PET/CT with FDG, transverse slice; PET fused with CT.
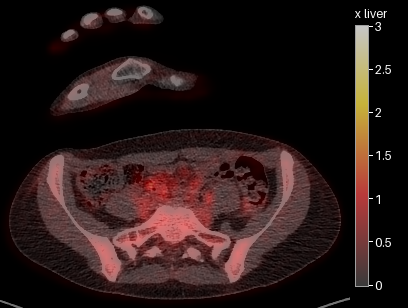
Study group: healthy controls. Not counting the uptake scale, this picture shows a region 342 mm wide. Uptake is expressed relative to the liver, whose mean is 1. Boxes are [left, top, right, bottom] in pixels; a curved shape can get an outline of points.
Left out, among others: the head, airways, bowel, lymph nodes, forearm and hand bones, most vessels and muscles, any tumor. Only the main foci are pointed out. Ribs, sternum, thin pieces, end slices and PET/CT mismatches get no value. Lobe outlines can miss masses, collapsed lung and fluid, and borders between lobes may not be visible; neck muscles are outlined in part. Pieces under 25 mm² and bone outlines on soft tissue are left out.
Pelvic level.
The right iliac artery is at [142, 192, 151, 200]. The left iliac vein is at [192, 200, 213, 222]. Right iliac vein at [142, 200, 153, 213]. Left paraspinal muscles [177, 263, 222, 284]: about 0.2 x liver. The right paraspinal muscles are at [123, 260, 167, 282], about 0.2 x liver. Left gluteus medius outline 299,174 304,175 308,185 304,217 281,244 249,265 249,251 285,210: about 0.2 x liver. The right gluteus medius is at outline 40,185 47,188 70,224 90,243 99,258 96,265 49,230 38,208, about 0.2 x liver. Left psoas muscle [206, 183, 237, 213]: about 0.2 x liver. Left iliacus muscle outline 279,172 282,194 273,213 261,227 245,236 238,236 238,229 271,202 277,190: about 0.2 x liver. Right psoas muscle, [106, 189, 141, 217], about 0.3 x liver. Right iliacus muscle outline 66,186 70,188 77,207 107,225 110,229 108,233 97,233 81,224 66,204: about 0.2 x liver. The left iliac bone is at outline 283,151 293,160 290,196 271,224 251,243 239,277 236,281 229,281 225,265 235,243 261,231 282,200 280,155, about 0.7 x liver. Right iliac bone outline 55,155 64,158 62,194 65,204 81,225 92,234 107,237 113,246 119,260 114,281 109,281 103,273 102,262 91,241 78,230 49,187 46,178 49,163: about 0.6 x liver. Sacrum outline 162,206 190,209 202,226 227,235 230,242 214,257 214,246 198,239 195,236 198,231 191,225 187,228 193,233 185,234 182,239 174,242 165,239 158,231 169,225 162,224 165,220 160,219 145,229 147,239 133,246 133,259 124,248 114,244 118,232 144,225 and [188, 249, 199, 259] and [148, 248, 159, 256]: about 0.7 x liver.